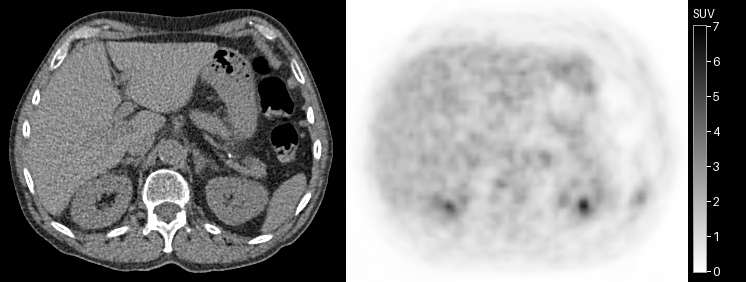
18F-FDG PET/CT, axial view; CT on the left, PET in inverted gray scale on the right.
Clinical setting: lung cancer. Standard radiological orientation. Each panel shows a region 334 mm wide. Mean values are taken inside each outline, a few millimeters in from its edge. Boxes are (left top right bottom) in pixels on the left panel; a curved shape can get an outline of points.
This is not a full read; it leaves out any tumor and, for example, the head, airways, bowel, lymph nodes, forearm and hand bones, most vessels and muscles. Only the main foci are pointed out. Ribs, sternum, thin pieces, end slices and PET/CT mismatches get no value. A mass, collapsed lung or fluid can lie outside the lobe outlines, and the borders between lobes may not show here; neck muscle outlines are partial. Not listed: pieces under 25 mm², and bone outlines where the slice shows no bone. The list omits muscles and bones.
The slice passes through the abdomen.
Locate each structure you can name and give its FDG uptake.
Outlined structures:
- Left adrenal gland: (192 148 214 172)
- Right adrenal gland: (121 158 140 164)
- Left kidney: (206 176 267 224); SUVmean 2.2
- Right kidney: (71 173 131 227); SUVmean 2.1
- Liver: (28 41 217 214); SUVmean 1.9
- Pancreas: (191 110 231 144) and (245 158 265 177); SUVmean 2.1
- Spleen: (262 173 305 232); SUVmean 1.3
- Stomach: (200 47 256 138); SUVmean 1.9
- Aorta: (158 139 184 164); SUVmean 1.9
- Inferior vena cava: (128 133 154 155); SUVmean 1.9
- Portal and splenic vein: (114 102 133 127) and (229 162 248 174)
Increased uptake in or close to the left kidney lies at (233 200 242 212); peak SUV 6.0 in this picture. On PET there is increased uptake at (99 203 107 210), in or next to the right kidney (peak SUV 5.2 in this picture).